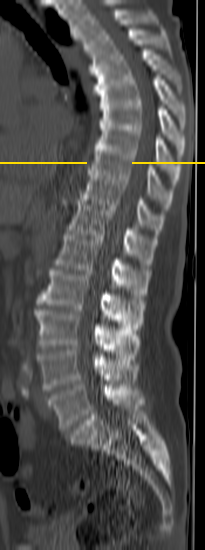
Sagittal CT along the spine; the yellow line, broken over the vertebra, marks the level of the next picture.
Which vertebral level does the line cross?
Level: T10.
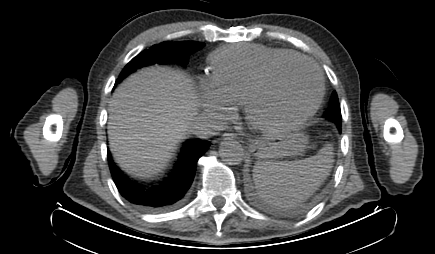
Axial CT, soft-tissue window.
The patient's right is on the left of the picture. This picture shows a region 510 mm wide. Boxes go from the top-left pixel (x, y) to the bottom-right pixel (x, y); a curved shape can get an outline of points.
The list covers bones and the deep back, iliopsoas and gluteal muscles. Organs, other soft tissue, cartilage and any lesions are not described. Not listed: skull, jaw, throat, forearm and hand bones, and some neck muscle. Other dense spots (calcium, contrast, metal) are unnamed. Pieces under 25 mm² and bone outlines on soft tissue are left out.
Part of T9 at (214, 213) to (226, 230). T10: (191, 159) to (235, 218). The left rib 5 is at (325, 66) to (336, 84). Left rib 6: (341, 101) to (347, 121). Left rib 7: (341, 136) to (347, 154). The left rib 8 is at (335, 166) to (342, 185). The left rib 9 is at (296, 203) to (323, 225). Left rib 10 at outline (237, 192) (243, 203) (249, 209) (263, 217) (256, 218) (239, 208) (234, 202) (234, 197). Right rib 5: (124, 46) to (141, 62). Right rib 6 at (105, 77) to (113, 93). Right rib 7: (100, 110) to (106, 125). Right rib 8 at (101, 143) to (106, 160). The right rib 9 is at (108, 179) to (122, 204). Right rib 10 at outline (199, 192) (202, 202) (189, 214) (157, 221) (143, 218) (146, 215) (164, 215) (180, 210) (190, 204). Sternum: (213, 27) to (251, 41). Left humerus at (383, 118) to (402, 142). Right humerus at (43, 114) to (62, 141). Left paraspinal muscles: (224, 216) to (263, 233). Right paraspinal muscles: (175, 216) to (214, 232).